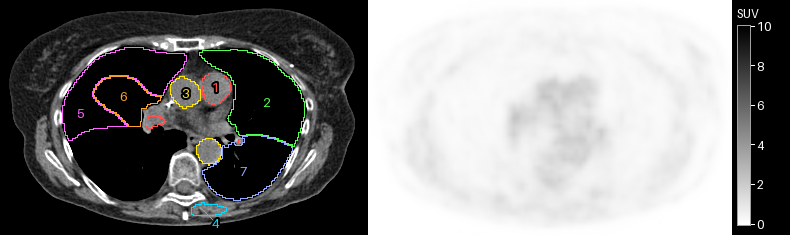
[18F]FDG PET/CT, axial slice; CT on the left, PET in inverted gray scale on the right.
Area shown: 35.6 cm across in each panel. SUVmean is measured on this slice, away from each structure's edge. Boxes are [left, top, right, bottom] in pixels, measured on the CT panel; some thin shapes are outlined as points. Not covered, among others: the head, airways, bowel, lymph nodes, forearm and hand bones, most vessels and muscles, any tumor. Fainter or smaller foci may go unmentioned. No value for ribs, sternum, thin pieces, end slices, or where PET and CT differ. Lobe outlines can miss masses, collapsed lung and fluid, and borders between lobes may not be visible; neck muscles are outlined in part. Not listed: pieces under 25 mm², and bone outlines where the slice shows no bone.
Chest.
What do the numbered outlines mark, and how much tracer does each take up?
1: pulmonary artery, SUVmean 1.6
2: left upper lobe, SUVmean 0.3
3: aorta, SUVmean 1.8
4: left deep back muscles, SUVmean 0.9
5: right upper lobe, SUVmean 0.3
6: right middle lobe
7: left lower lobe, SUVmean 0.5
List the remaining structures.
Right lower lobe: [68, 127, 184, 200]; SUVmean 0.5
Right deep back muscles: [148, 202, 180, 217]
Left scapula: [286, 150, 315, 187]
Right scapula: [45, 151, 77, 184]
Sternum: [170, 39, 205, 50]
Vertebrae (parts of two levels): [170, 153, 200, 186] and [155, 193, 204, 206] and [182, 212, 187, 218]; SUVmean 1.3
Right ribs: [91, 47, 115, 60] and [59, 82, 70, 97] and [54, 110, 61, 126] and [64, 139, 72, 161] and [84, 176, 115, 203]
Left ribs: [255, 50, 278, 64] and [292, 76, 304, 89] and [305, 99, 312, 109] and [301, 119, 307, 134] and [282, 147, 297, 177]